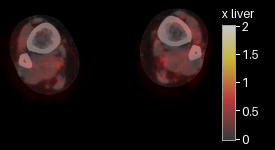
PET/CT with FDG, axial view; PET fused with CT.
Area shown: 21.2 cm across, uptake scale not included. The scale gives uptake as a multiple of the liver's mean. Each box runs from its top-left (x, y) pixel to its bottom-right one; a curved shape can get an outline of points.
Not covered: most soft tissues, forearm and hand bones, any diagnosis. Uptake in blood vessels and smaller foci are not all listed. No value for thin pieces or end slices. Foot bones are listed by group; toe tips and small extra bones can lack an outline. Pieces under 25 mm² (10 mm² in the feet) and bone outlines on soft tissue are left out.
Lower legs.
Left fibula at (189, 45) to (200, 59). Right fibula: (19, 53) to (31, 67). Left tibia, (158, 16) to (191, 46), mean uptake 0.1 times the liver's. The right tibia is at (27, 23) to (59, 53), mean uptake 0.1 times the liver's.